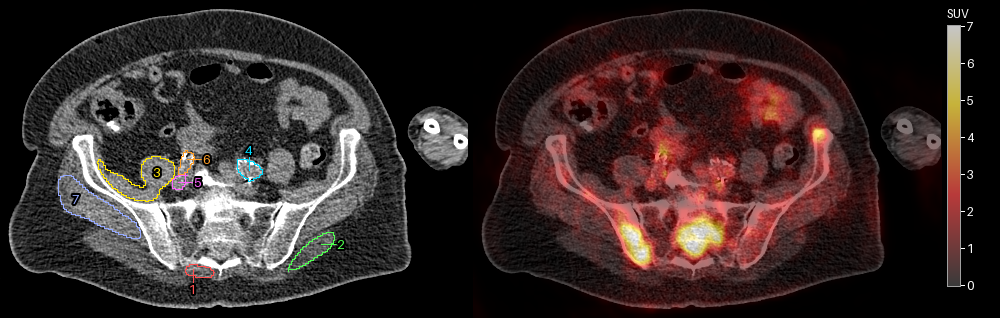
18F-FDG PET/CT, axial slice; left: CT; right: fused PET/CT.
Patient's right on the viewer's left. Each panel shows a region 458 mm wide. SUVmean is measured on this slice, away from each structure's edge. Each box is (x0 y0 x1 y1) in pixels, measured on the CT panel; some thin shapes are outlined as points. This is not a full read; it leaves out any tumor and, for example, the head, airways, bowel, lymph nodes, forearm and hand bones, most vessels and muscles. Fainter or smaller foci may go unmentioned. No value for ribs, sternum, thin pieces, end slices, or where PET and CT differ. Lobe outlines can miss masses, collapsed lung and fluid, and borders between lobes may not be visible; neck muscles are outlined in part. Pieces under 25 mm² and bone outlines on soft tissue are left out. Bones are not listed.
The slice passes through the pelvis.
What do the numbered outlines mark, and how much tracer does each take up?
1: right deep back muscles, SUVmean about 0.9
2: left gluteus maximus, SUVmean about 0.5
3: right iliopsoas, SUVmean about 0.9
4: left iliac artery, SUVmean about 2.2
5: right iliac vein
6: right iliac artery
7: right gluteus medius, SUVmean about 0.8
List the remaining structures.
Left iliac vein: (218 162 257 195); SUVmean about 2.3
Left deep back muscles: (235 269 247 274)
Right gluteus maximus: outline 88,229 100,230 130,242 168,277 149,277 125,261 92,248 81,238 81,233; SUVmean about 0.4
Left gluteus medius: outline 363,155 367,155 373,165 373,186 367,200 341,221 311,237 302,238 302,230 312,215 329,199 347,189 357,177; SUVmean about 1.1
Right gluteus minimus: (74 158 80 174)
Left iliacus: outline 335,144 339,145 341,152 341,169 336,180 304,200 289,198 286,194 289,190 325,174; SUVmean about 0.9
Left psoas: (266 150 294 183); SUVmean about 0.8
Focal uptake in the sacrum, at (204 217 249 256): peak over SUV 7, where the scale ends. Focal uptake in the right ilium, at (147 223 176 263): peak over SUV 7, where the scale ends. A focus of increased uptake lies in the left ilium, at (341 129 350 138); peak SUV 5.2 in this picture.